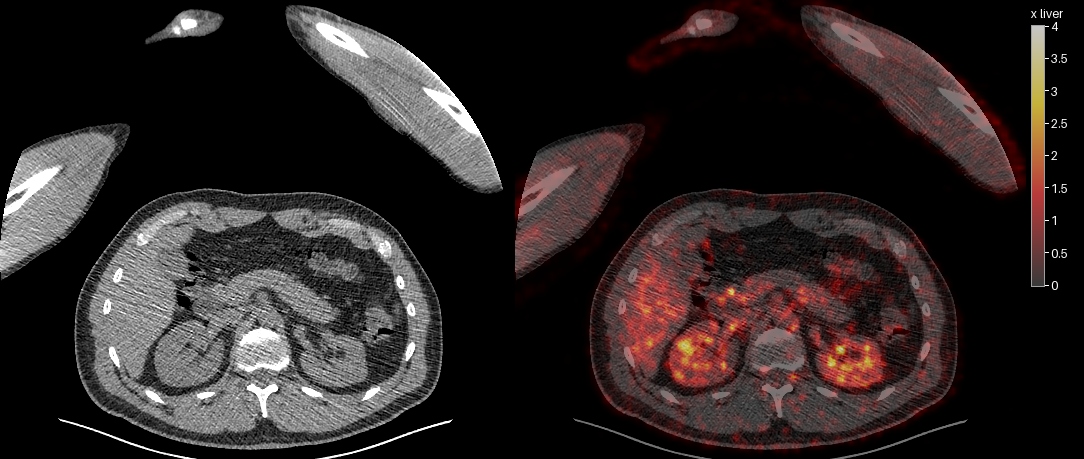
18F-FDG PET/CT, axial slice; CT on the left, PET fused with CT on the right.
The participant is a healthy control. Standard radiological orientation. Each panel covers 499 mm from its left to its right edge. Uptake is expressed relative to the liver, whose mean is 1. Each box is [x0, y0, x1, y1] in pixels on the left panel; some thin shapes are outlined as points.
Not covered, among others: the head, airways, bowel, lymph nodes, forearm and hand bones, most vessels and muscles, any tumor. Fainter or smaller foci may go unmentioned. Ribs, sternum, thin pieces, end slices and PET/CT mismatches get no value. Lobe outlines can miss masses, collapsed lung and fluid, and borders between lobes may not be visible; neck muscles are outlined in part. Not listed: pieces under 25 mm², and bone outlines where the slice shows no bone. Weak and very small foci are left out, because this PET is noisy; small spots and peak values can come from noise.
Abdominal level.
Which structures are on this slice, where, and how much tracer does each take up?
On this slice:
Gallbladder: [158, 250, 188, 279]; mean uptake 0.3 times the liver's
Left kidney: [299, 336, 366, 385]; mean uptake 1.6 times the liver's
Right kidney: [155, 320, 223, 387]; mean uptake 1.3 times the liver's
Liver: [110, 224, 195, 379] and [238, 239, 249, 242]; mean uptake on this slice 0.9 times the whole liver's mean
Pancreas: [216, 270, 341, 322]; mean uptake 0.5 times the liver's
Spleen: [393, 302, 400, 318]
Aorta: [258, 306, 280, 327]; mean uptake 0.8 times the liver's
Inferior vena cava: [215, 308, 241, 325]; mean uptake 0.7 times the liver's
Left deep back muscles: [269, 389, 351, 430]; mean uptake 0.2 times the liver's
Right deep back muscles: [177, 391, 257, 430]; mean uptake 0.1 times the liver's
Vertebrae (parts of two levels): [241, 328, 276, 342] and [240, 357, 288, 371] and outline 249,385 260,389 276,385 276,390 271,391 265,398 265,413 267,414 265,416 263,416 263,411 261,410 260,398 254,391 249,390
Right ribs: [138, 234, 146, 242] and [114, 269, 120, 282] and [104, 300, 110, 313] and [109, 348, 119, 367] and [146, 391, 163, 402] and [198, 392, 214, 397]
Left ribs: [378, 241, 390, 253] and [397, 277, 404, 288] and [408, 304, 414, 314] and [406, 343, 413, 360] and [302, 387, 319, 396] and [363, 388, 377, 399]
Increased uptake in or close to the left kidney lies at [312, 355, 320, 367], [320, 345, 329, 354] and [341, 354, 357, 370]; brightest of these: peak uptake 3.8 times the liver's mean. On PET there is increased uptake at [161, 372, 167, 377], [162, 339, 179, 355] and [167, 357, 172, 363], in or next to the right kidney (brightest of these: peak uptake 3.4 times the liver's mean).